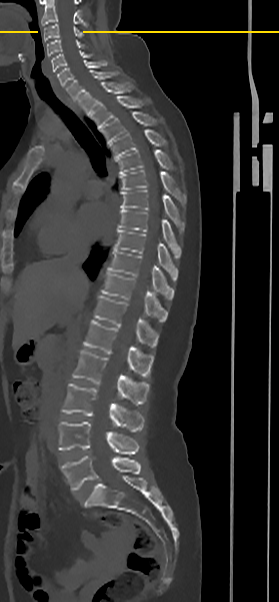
Sagittal CT along the spine; the yellow line, broken over the vertebra, marks the level of the next picture.
The line runs through the body of C3.
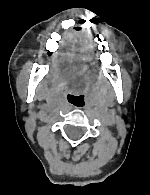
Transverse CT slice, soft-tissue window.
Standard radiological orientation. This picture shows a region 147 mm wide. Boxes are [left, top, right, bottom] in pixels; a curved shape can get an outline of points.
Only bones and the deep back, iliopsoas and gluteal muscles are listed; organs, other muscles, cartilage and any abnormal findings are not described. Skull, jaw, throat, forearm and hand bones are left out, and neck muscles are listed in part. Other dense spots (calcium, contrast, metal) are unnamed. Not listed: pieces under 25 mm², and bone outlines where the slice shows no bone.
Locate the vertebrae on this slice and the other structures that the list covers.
[{"structure": "C3 vertebra", "location": "outline 74,110 84,111 89,126 99,133 95,138 83,139 75,149 59,130 53,132 51,129 57,120 62,122 65,119 59,113 67,114"}]